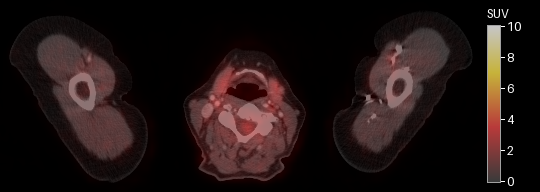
FDG PET/CT, axial slice; PET fused with CT.
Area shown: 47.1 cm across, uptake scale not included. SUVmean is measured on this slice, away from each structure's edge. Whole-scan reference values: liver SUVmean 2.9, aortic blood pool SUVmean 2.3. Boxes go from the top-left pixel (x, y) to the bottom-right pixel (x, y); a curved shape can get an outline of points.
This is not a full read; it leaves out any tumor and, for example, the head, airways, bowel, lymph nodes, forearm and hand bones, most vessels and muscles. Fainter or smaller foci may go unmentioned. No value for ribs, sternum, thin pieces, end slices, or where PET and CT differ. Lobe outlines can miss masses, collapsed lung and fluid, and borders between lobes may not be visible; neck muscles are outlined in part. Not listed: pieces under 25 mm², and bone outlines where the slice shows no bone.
The slice passes through the middle of the neck.
[{"structure": "left humerus", "location": "(386, 67) to (412, 108)", "uptake": "mean SUV 0.8"}, {"structure": "right humerus", "location": "(68, 72) to (95, 110)", "uptake": "mean SUV 0.9"}, {"structure": "cervical vertebrae (parts of two levels)", "location": "outline (245, 104) (253, 104) (262, 113) (272, 113) (276, 120) (270, 122) (266, 134) (256, 132) (246, 141) (240, 141) (232, 129) (223, 125) (219, 116) (232, 115) (236, 131) (242, 136) (249, 135) (259, 122) (240, 117) (239, 109) and (220, 112) to (230, 114)", "uptake": "mean SUV 1.5"}]